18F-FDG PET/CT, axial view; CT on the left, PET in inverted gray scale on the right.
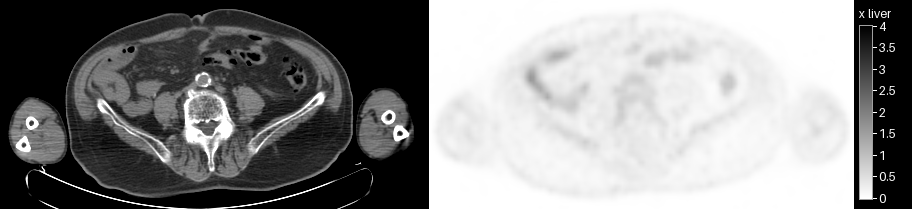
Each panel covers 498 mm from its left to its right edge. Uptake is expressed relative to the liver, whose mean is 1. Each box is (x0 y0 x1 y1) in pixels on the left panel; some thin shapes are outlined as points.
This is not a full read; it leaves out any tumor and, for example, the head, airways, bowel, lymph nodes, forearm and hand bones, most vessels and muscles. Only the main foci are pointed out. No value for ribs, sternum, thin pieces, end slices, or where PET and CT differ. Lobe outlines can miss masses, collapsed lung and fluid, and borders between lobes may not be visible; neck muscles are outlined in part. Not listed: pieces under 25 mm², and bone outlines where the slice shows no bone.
Lower abdomen, at the iliac crests.
On this slice:
Aorta: (201 75 206 82)
Left paraspinal muscles: (217 139 248 176); about 0.3 x liver
Right paraspinal muscles: (171 143 206 179); about 0.3 x liver
Left gluteus medius: (267 134 282 144) and (289 123 298 130)
Right gluteus medius: outline 106,121 110,121 128,134 144,141 152,153 147,154 119,137
Left psoas muscle: (235 87 261 118); about 0.3 x liver
Right psoas muscle: (154 93 177 125); about 0.3 x liver
Left iliac bone: outline 320,92 324,94 320,104 277,129 255,152 249,149 248,144 258,133 294,114
Right iliac bone: outline 99,100 103,100 127,125 158,140 168,150 168,160 161,160 145,141 114,123 98,107; about 0.5 x liver
Vertebrae (parts of two levels): (184 91 233 133) and (222 124 231 132) and outline 219,126 228,135 217,144 212,156 213,169 210,170 208,155 202,144 191,139 195,129 205,136 211,136 and (186 128 194 142); about 0.5 x liver